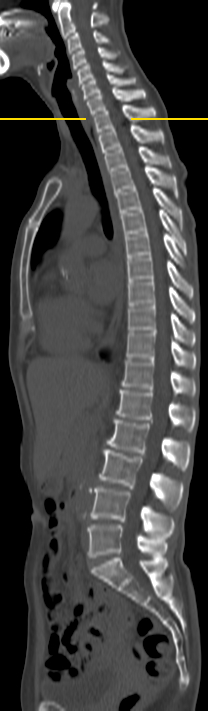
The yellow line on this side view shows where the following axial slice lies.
The slice is at T1.
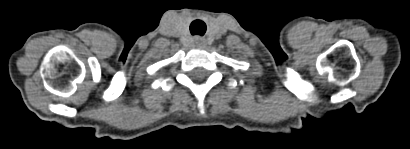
Axial CT, soft-tissue window.
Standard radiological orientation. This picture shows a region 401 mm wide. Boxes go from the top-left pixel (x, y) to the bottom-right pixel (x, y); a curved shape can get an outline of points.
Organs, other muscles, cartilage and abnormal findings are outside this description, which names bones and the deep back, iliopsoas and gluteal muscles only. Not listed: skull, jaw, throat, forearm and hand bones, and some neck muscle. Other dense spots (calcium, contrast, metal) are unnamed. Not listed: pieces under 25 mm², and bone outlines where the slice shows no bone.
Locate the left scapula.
At (332, 86) to (354, 102).
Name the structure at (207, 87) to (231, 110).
Left paraspinal muscles.
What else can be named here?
Right humerus: (40, 46) to (85, 97)
Right paraspinal muscles: (167, 87) to (192, 109)
Right rib 2: (153, 79) to (163, 87)
T1: outline (215, 73) (221, 74) (220, 79) (204, 94) (201, 112) (193, 91) (176, 77) (183, 74) (193, 84) (200, 85) and (182, 50) to (215, 70)
Right rib 1: (147, 51) to (184, 73)
Right scapula: (50, 103) to (75, 116) and (88, 58) to (100, 83)
Left clavicle: (284, 69) to (314, 97)
Left humerus: (316, 40) to (359, 86)
Right clavicle: (102, 72) to (125, 101)
Left rib 1: (212, 51) to (248, 69)
Part of T2: (162, 79) to (172, 89) and (229, 79) to (235, 86)